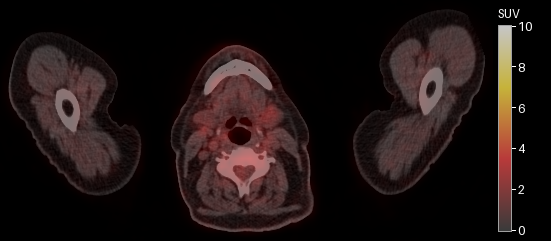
PET/CT with FDG, transverse slice; PET fused with CT.
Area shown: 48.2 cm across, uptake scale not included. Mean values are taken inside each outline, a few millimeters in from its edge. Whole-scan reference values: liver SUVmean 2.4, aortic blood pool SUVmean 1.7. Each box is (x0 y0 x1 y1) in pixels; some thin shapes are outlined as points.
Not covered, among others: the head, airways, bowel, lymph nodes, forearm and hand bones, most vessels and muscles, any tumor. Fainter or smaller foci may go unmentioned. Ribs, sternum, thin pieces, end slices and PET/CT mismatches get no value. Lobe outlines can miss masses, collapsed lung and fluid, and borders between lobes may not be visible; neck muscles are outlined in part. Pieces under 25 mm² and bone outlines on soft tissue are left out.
Level of the middle cervical spine.
| Structure | Location | Uptake |
|---|---|---|
| left humerus | (419 66 442 114) | SUVmean about 0.5 |
| right humerus | (56 88 79 132) | SUVmean about 0.5 |
| cervical vertebra | (217 150 274 196) | SUVmean about 1.8 |